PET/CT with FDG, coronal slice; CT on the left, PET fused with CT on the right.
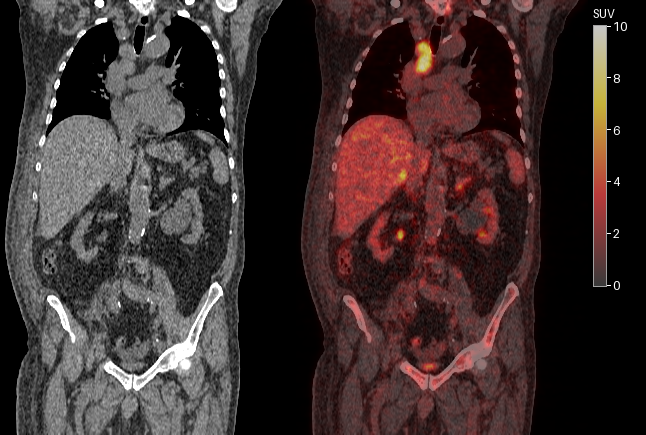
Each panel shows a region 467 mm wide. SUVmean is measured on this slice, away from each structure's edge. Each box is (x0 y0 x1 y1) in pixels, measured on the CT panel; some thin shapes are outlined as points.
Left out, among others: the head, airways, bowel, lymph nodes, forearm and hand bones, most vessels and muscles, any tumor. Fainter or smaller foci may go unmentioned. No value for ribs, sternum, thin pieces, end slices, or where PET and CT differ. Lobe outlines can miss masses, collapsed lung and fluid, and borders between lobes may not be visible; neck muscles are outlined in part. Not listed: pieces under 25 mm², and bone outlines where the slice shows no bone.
The plane lies in the middle of the trunk.
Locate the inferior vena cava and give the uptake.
At (118 126 134 151) and (110 165 125 188); SUVmean 1.7, below the liver.
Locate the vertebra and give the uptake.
At (130 0 156 14); SUVmean 1.7.
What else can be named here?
Left iliac vein: (123 283 146 303); SUVmean 1.4, below the liver
Portal and splenic vein: (191 165 198 171) and (183 163 190 168)
Left gluteus medius: (212 298 226 357); SUVmean 0.6
Right external iliac or femoral vein: (95 341 103 359)
Right ilium: outline 48,294 54,294 58,298 66,315 68,327 73,334 72,342 68,332 62,325 59,313 50,305; SUVmean 2.3
Pulmonary artery: (126 67 164 87); SUVmean 1.2, well below the liver
Urinary bladder: (120 360 143 370); peak SUV 5.4 in this picture
Aorta: (129 171 148 243) and (145 36 169 57) and (139 266 143 269); SUVmean 1.5, below the liver
Right gluteus minimus: (52 311 59 336)
Right upper lobe: (60 22 117 85); SUVmean 0.4, well below the liver
Left femur: (179 356 190 370)
Right lower lobe: (46 94 109 134); SUVmean 0.5, well below the liver
Left external iliac or femoral vein: (152 341 164 351)
Spleen: outline 194,131 202,131 208,137 211,137 215,147 223,152 226,166 228,167 228,181 225,183 217,183 212,179 213,167 208,158 212,146 198,138; SUVmean 2.3, below the liver
Left clavicle: (185 0 193 5)
Left ribs: (177 9 188 16) and (200 26 209 31) and (212 41 218 48) and (217 54 222 63) and (219 69 223 78) and (220 88 223 96) and (220 105 225 117) and (224 129 228 141) and (229 157 233 166) and (232 193 235 201)
Right kidney: (69 210 97 260); SUVmean 2.7, similar to the liver
Left upper lobe: (165 17 219 102); SUVmean 0.5, well below the liver
Stomach: (149 141 184 162); SUVmean 1.6, below the liver
Right external iliac artery: (94 332 100 344)
Left ventricle: (157 109 169 126)
Left kidney: (169 187 202 243); SUVmean 1.5, below the liver
Left adrenal gland: (159 174 171 188)
Left humerus: (215 0 236 10); SUVmean 1.2
Liver: (39 116 134 237); SUVmean 3.1 outside the focus
Left ilium, acetabulum and pubic bone: outline 213,281 220,285 221,295 207,309 197,336 195,350 182,353 174,368 168,368 162,372 158,370 150,380 135,391 133,387 134,375 137,377 145,373 165,349 186,338 196,317 205,305 208,289; SUVmean 2.0
Right clavicle: (95 0 103 6)
Left lower lobe: (168 90 226 145); SUVmean 0.5, well below the liver
Left iliac artery: (141 287 152 301) and (152 317 160 329)
Right ribs: (95 19 106 23) and (77 30 85 36) and (66 47 72 55) and (59 62 64 70) and (54 79 59 89) and (50 97 54 108) and (46 114 51 123) and (39 135 44 145) and (36 161 39 170) and (33 191 36 198)
Right common iliac vein: (111 281 118 297); SUVmean 1.6, below the liver
Right middle lobe: (57 82 108 106); SUVmean 0.5, well below the liver
Right atrium: (112 103 134 128); SUVmean 1.4, below the liver
Myocardium: (156 103 181 132); SUVmean 1.2, well below the liver
Right iliopsoas: (63 313 93 381); SUVmean 0.8
Right pubic bone: outline 109,360 121,371 130,375 129,389 125,389 115,376 104,370 102,366; SUVmean 2.9
Right iliac artery: (109 296 120 312); SUVmean 1.4, below the liver
Left gluteus minimus: (201 311 212 361); SUVmean 0.8
Left external iliac artery: (153 336 159 342)
Left atrium: (126 90 167 125); SUVmean 1.5, below the liver
Pancreas: (190 172 197 177)
Left iliopsoas: (152 266 207 342) and (182 367 203 398); SUVmean 0.8
On PET there is increased uptake at (183 232 187 235) and (191 208 192 211), in or next to the left kidney (brightest of these: peak SUV 5.4 in this picture).
A focus of increased uptake lies in the chest, right of the midline, at (119 41 136 72); peak SUV 9.4 in this picture. There is a focus of increased uptake in the liver (peak SUV 7.4 in this picture), at (100 169 109 181).
There is also increased uptake at (101 231 106 239) (peak SUV 7.5 in this picture).